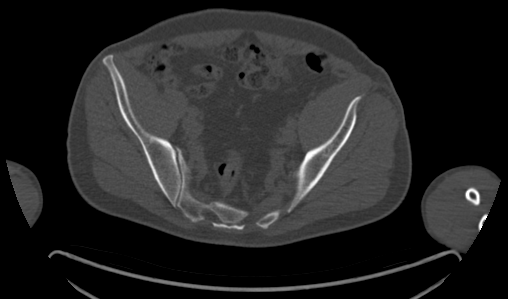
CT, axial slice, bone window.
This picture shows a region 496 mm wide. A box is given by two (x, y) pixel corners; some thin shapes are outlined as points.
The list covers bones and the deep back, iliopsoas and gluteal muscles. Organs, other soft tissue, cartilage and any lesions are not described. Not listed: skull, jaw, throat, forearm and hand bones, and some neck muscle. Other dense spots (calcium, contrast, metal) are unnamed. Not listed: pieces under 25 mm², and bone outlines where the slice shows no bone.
Pelvic level.
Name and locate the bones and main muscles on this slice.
Structures:
Left ilium: outline (355, 96) (360, 96) (360, 99) (350, 135) (313, 188) (289, 209) (297, 192) (297, 172) (304, 156) (337, 128)
Right ilium: outline (107, 55) (113, 55) (114, 65) (122, 76) (137, 117) (147, 129) (168, 141) (176, 152) (182, 183) (173, 202) (167, 199) (155, 180) (143, 146) (121, 114) (111, 73) (103, 63)
Sacrum: outline (178, 153) (190, 172) (187, 173) (190, 196) (203, 204) (217, 201) (247, 212) (242, 229) (214, 226) (212, 223) (217, 215) (207, 208) (200, 212) (203, 219) (196, 222) (184, 214) (177, 205) (183, 183) and (255, 210)-(279, 228)
Left gluteus maximus: outline (374, 178) (385, 181) (384, 194) (374, 202) (318, 217) (294, 228) (277, 228) (280, 221) (287, 220) (315, 201)
Right gluteus maximus: outline (94, 160) (102, 161) (118, 175) (166, 201) (182, 215) (183, 222) (172, 222) (140, 203) (104, 188) (92, 171)
Left gluteus medius: (326, 106)-(393, 186)
Right gluteus medius: outline (91, 84) (99, 90) (117, 131) (150, 170) (150, 182) (135, 179) (92, 148) (86, 114) (86, 92)
Left gluteus minimus: outline (369, 100) (379, 101) (382, 106) (368, 121) (354, 148) (337, 160) (338, 152) (357, 122) (358, 109)
Right gluteus minimus: outline (101, 73) (105, 73) (110, 81) (117, 108) (134, 140) (124, 134) (107, 108) (98, 88)
Left iliopsoas: (297, 76)-(364, 146)
Right iliopsoas: (124, 67)-(187, 134)